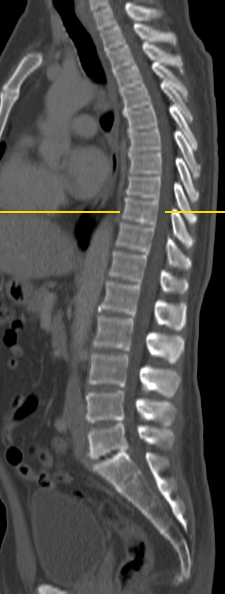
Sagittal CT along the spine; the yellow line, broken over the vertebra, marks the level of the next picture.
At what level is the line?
The slice is at T10.
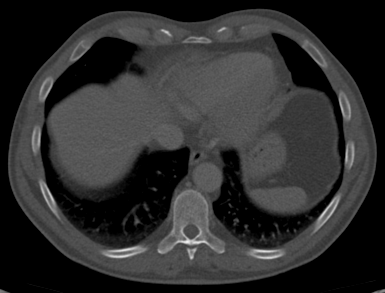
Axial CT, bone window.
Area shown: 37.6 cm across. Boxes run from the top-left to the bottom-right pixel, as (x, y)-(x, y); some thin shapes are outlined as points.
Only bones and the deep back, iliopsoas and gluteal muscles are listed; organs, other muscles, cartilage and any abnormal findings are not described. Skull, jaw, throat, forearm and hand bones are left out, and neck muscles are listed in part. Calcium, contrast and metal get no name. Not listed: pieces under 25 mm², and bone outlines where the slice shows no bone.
Part of T9: (187, 248)-(196, 257). The T10 vertebra is at (157, 191)-(224, 253). The left 6th rib is at (310, 46)-(327, 66). The left 7th rib is at (339, 92)-(350, 120). Left 8th rib: (345, 143)-(353, 170). Left 9th rib at (311, 195)-(340, 234). Left 10th rib: (245, 249)-(283, 259). The right 6th rib is at (70, 42)-(85, 60). Right 7th rib: (39, 77)-(52, 102). Right 8th rib at (33, 126)-(39, 154). Right 9th rib: (40, 180)-(62, 222). The right 10th rib is at (103, 246)-(147, 257). Left deep back muscles: (196, 248)-(247, 270). Right deep back muscles: (137, 248)-(187, 270).